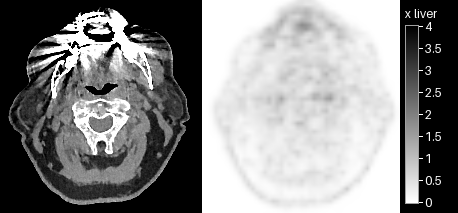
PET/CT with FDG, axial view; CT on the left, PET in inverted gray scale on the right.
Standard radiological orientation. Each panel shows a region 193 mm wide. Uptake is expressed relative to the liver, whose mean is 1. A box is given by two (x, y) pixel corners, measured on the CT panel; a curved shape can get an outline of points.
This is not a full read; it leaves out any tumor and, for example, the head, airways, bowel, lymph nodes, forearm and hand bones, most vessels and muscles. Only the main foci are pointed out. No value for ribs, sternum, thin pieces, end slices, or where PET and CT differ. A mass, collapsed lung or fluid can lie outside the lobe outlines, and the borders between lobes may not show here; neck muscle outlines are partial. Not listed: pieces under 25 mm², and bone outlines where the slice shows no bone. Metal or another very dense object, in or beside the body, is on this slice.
Level of the upper cervical spine.
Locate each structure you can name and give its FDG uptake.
Cervical vertebra: (72, 98)-(132, 155); mean uptake 0.5 times the liver's
A focus of increased uptake lies at the level of the upper neck, over 4 cm in front of the spine, near the midline, at (95, 22)-(108, 30); peak uptake 1.8 times the liver's mean.